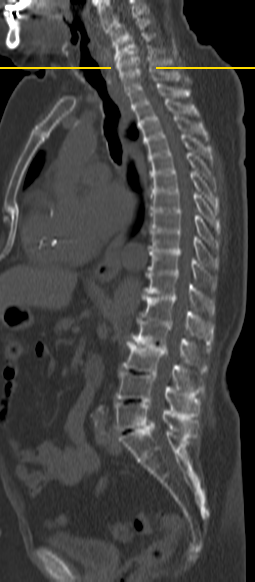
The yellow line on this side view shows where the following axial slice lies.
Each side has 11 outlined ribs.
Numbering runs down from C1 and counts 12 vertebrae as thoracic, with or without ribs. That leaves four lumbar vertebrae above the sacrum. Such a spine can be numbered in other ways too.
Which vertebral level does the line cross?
The slice is at C6.
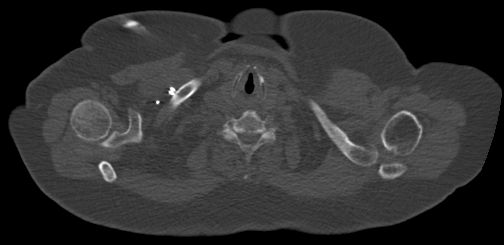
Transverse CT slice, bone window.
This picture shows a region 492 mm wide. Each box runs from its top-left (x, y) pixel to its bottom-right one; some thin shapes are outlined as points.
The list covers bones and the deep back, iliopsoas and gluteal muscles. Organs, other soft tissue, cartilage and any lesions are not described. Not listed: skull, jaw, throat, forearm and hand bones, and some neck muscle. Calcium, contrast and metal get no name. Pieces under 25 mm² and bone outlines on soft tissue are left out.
The C6 vertebra is at outline (244, 112) (255, 112) (262, 121) (270, 118) (270, 123) (264, 124) (264, 135) (275, 136) (272, 143) (262, 143) (254, 149) (249, 162) (233, 139) (238, 139) (244, 146) (253, 146) (262, 133) (237, 132) (232, 123) (225, 123) (228, 118) (238, 120) and (270, 127) to (276, 131). The part of C7 is at (219, 124) to (236, 138) and (265, 132) to (273, 135). The left clavicle is at outline (310, 100) (352, 143) (363, 147) (373, 145) (376, 160) (362, 164) (350, 159) (330, 137) (311, 108). Right clavicle at (167, 79) to (201, 112). Left humerus: (379, 110) to (421, 157). Right humerus: (71, 99) to (112, 145). The left scapula is at (377, 149) to (405, 179). The right scapula is at (96, 112) to (143, 149) and (98, 160) to (116, 181). The left deep back muscles (part) are at (256, 147) to (280, 175). Right deep back muscles (part): (212, 145) to (240, 174).